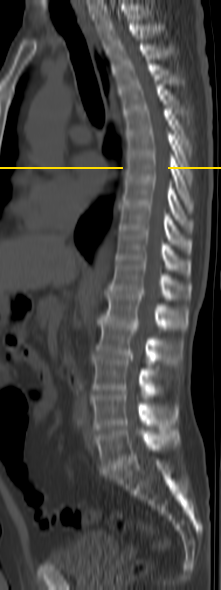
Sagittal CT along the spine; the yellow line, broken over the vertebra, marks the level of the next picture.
The slice is at T8.
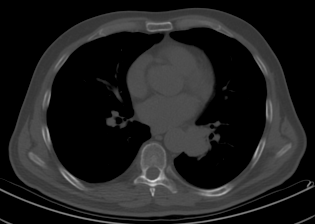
Axial CT, bone window.
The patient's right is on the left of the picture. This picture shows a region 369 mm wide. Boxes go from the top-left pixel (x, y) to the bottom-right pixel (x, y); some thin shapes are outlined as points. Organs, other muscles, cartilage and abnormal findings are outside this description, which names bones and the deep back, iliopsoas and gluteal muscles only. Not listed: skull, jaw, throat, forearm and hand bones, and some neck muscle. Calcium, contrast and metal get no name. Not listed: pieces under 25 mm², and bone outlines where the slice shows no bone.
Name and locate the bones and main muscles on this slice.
Part of T7: (150, 187) to (154, 195). The T8 vertebra is at (134, 143) to (176, 192). Left 5th rib at (255, 57) to (267, 75). Left 6th rib at (266, 101) to (271, 122). The left 7th rib is at (252, 140) to (264, 166). The left 8th rib is at (196, 184) to (232, 196). Right 4th rib at (89, 34) to (97, 39). Right 5th rib: (55, 55) to (66, 70). The right 6th rib is at (43, 90) to (49, 109). The right 7th rib is at (42, 126) to (50, 148). Right 8th rib at (60, 169) to (86, 189). The sternum is at (146, 21) to (173, 31). Left scapula at (278, 145) to (289, 155). The right scapula is at (30, 153) to (44, 165). Left deep back muscles: (157, 188) to (190, 203). The right deep back muscles are at (110, 185) to (148, 202).